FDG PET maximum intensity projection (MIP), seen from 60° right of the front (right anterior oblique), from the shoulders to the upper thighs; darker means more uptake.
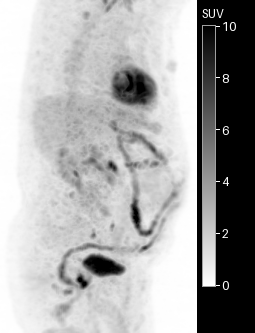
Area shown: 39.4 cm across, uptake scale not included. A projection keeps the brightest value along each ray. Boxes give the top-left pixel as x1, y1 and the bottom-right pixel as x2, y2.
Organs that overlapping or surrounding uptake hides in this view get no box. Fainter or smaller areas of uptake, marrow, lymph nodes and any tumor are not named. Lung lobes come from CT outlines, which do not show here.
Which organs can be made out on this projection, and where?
[{"structure": "heart", "location": "x1=81 y1=55 x2=160 y2=113", "uptake": "peak above SUV 10, the top of the scale"}, {"structure": "liver", "location": "x1=31 y1=93 x2=153 y2=168", "uptake": "projected value about SUV 2.6"}, {"structure": "left kidney", "location": "x1=81 y1=137 x2=119 y2=188", "uptake": "peak SUV 8.8 in this picture"}, {"structure": "right kidney", "location": "x1=48 y1=140 x2=85 y2=188", "uptake": "peak SUV 6.6 in this picture"}, {"structure": "urinary bladder", "location": "x1=79 y1=251 x2=127 y2=278", "uptake": "peak above SUV 10, the top of the scale"}]
A focus of increased uptake lies over the right hip bone, at x1=74 y1=272 x2=91 y2=290; peak above SUV 10, the top of the scale. A focus of increased uptake lies over the pancreas, at x1=108 y1=123 x2=118 y2=132; peak SUV 6.1 in this picture. There is a focus of increased uptake over the right femur (peak SUV 5.7 in this picture), at x1=63 y1=289 x2=73 y2=294. A focus of increased uptake lies over the portal and splenic vein, at x1=110 y1=119 x2=117 y2=126; peak SUV 5.3 in this picture. A focus of increased uptake lies in the lower neck or upper chest, near the midline, at x1=103 y1=0 x2=118 y2=12; peak SUV 5.2 in this picture. There is a focus of increased uptake in the right lung field, in or next to the right upper lobe (peak SUV 4.3 in this picture), at x1=82 y1=11 x2=90 y2=20.
Further increased uptake at x1=129 y1=184 x2=158 y2=237, x1=57 y1=248 x2=78 y2=288, x1=75 y1=242 x2=114 y2=251 and x1=138 y1=240 x2=154 y2=252 (brightest of these: peak above SUV 10, the top of the scale) lies outside the named organs, though on this projection it may overlap them. There is also increased uptake at x1=119 y1=129 x2=164 y2=161 and x1=81 y1=156 x2=104 y2=171 on this projection (brightest of these: peak SUV 7.4 in this picture).